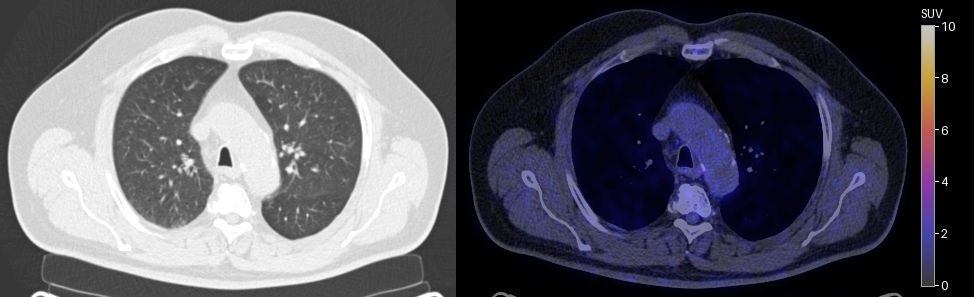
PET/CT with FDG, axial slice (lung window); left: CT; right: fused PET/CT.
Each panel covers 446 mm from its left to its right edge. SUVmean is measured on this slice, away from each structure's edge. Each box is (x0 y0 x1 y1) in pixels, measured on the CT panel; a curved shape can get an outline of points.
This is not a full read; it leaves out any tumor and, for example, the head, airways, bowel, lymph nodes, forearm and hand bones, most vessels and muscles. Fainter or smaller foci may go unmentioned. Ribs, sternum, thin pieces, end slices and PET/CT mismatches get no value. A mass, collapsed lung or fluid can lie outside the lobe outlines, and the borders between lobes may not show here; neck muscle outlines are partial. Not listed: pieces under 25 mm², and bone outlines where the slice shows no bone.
Chest.
Anatomy and uptake:
Left lower lobe: (261 193 350 240); SUVmean 0.5
Left upper lobe: (238 59 362 195); SUVmean 0.4
Right upper lobe: (112 56 226 229); SUVmean 0.5
Aorta: (211 102 277 194); SUVmean 1.4
Left deep back muscles: (234 233 271 261); SUVmean 0.6
Right deep back muscles: (187 230 225 257); SUVmean 0.8
Left scapula: outline 399,172 404,175 404,181 384,195 376,216 343,244 351,232 360,229 370,219 379,204 381,195 394,175
Right scapula: outline 63,171 73,174 85,206 110,226 120,241 129,247 128,249 119,248 110,229 88,214 82,206 78,192 64,182 61,175
Sternum: (222 42 252 59)
Vertebra: (218 184 250 217) and (214 219 251 241); SUVmean 1.5
Right ribs: (134 51 166 77) and outline 107,175 136,216 137,221 149,232 141,231 127,220 112,194 and (209 204 215 215)
Left ribs: (309 59 319 67) and (358 96 371 160)